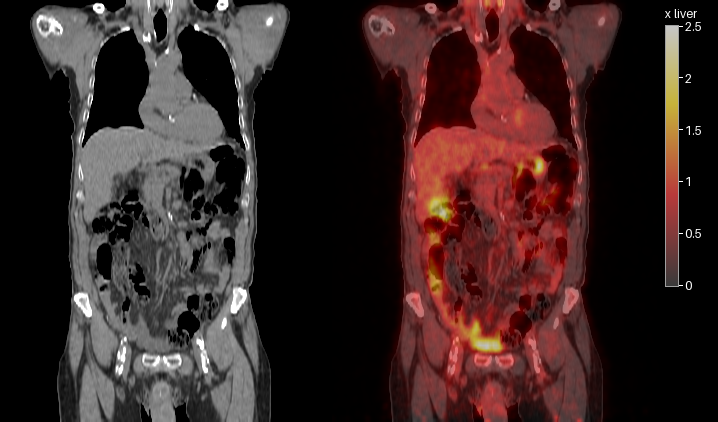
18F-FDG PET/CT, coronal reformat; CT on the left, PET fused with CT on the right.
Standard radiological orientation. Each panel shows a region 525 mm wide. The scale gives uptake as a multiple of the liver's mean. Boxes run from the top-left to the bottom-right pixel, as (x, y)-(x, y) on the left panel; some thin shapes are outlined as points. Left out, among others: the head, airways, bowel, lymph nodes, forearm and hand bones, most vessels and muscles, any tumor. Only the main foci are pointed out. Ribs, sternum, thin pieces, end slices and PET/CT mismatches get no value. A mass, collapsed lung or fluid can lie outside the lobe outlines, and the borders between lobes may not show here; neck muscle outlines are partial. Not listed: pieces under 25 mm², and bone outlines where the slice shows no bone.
The plane lies in the front part of the trunk.
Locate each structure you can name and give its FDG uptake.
Anatomy and uptake:
- Urinary bladder: (157, 350)-(164, 352)
- Liver: (83, 128)-(194, 224); here 1.0 times the whole liver's mean
- Right lower lobe: (83, 131)-(92, 143)
- Right middle lobe: (86, 91)-(143, 130); mean uptake 0.3 times the liver's
- Left upper lobe: (178, 28)-(243, 146); mean uptake 0.2 times the liver's
- Right upper lobe: (95, 31)-(146, 93); mean uptake 0.3 times the liver's
- Pancreas: (143, 166)-(180, 202); mean uptake 0.7 times the liver's
- Stomach: (173, 150)-(215, 180); mean uptake 1.2 times the liver's; in or next to it: peak uptake 2.3 times the liver's mean
- Left thyroid lobe: (168, 9)-(175, 33)
- Right thyroid lobe: (143, 6)-(153, 33); mean uptake 0.5 times the liver's
- Myocardium: (176, 100)-(223, 143); mean uptake 0.9 times the liver's
- Right atrium: (137, 91)-(163, 133); mean uptake 0.7 times the liver's
- Left ventricle: (190, 109)-(219, 137); mean uptake 0.6 times the liver's
- Right ventricle: (160, 119)-(190, 140); mean uptake 0.7 times the liver's
- Aorta: (150, 53)-(180, 112); mean uptake 0.7 times the liver's
- Left external iliac or femoral artery: outline (197, 331) (200, 331) (202, 334) (203, 349) (208, 359) (210, 371) (205, 371) (202, 365) (201, 347) (195, 337)
- Right external iliac or femoral artery: (116, 338)-(126, 371)
- Left external iliac or femoral vein: (193, 341)-(201, 365)
- Right external iliac or femoral vein: (124, 344)-(131, 368)
- Portal and splenic vein: (160, 184)-(162, 187)
- Main pulmonary artery: (172, 72)-(191, 105); mean uptake 0.7 times the liver's
- Left iliopsoas: (206, 297)-(233, 371); mean uptake 0.5 times the liver's
- Right iliopsoas: (92, 313)-(116, 365); mean uptake 0.5 times the liver's
- Left ilium: (231, 288)-(246, 312) and (222, 319)-(225, 327); mean uptake 0.6 times the liver's
- Left pubic bone near the pubic tubercle: (163, 353)-(181, 368); mean uptake 0.8 times the liver's
- Right ilium: (74, 294)-(91, 315); mean uptake 0.7 times the liver's
- Right pubic bone near the pubic tubercle: (142, 353)-(159, 365); mean uptake 0.9 times the liver's
- Left clavicle: (217, 0)-(227, 8)
- Right clavicle: (94, 3)-(103, 12)
- Left humerus: (266, 16)-(271, 24)
- Right humerus: (37, 16)-(61, 37); mean uptake 0.2 times the liver's
- Right ribs: (122, 28)-(129, 30) and (101, 41)-(105, 46) and (92, 56)-(96, 68) and (89, 75)-(93, 87) and (88, 94)-(92, 105) and (83, 109)-(88, 121) and (79, 131)-(83, 143) and (79, 166)-(82, 180)
- Left ribs: (195, 22)-(201, 33) and (219, 41)-(224, 46) and (230, 59)-(235, 68) and (235, 78)-(239, 90) and (238, 97)-(242, 108) and (239, 116)-(243, 127) and (243, 134)-(248, 149) and (246, 166)-(249, 183) and (245, 194)-(248, 202)
On PET there is increased uptake at (144, 341)-(166, 349), in or next to the urinary bladder (peak over 2.5 x liver, where the scale ends).
There is also increased uptake at (101, 200)-(115, 218) (peak uptake 2.3 times the liver's mean).